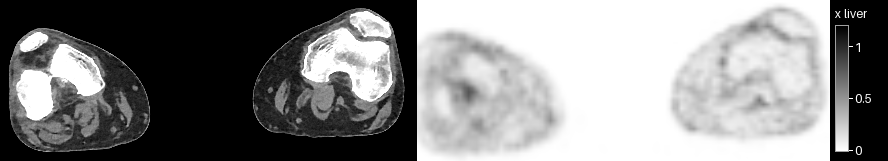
FDG PET/CT, transverse slice; CT on the left, PET in inverted gray scale on the right.
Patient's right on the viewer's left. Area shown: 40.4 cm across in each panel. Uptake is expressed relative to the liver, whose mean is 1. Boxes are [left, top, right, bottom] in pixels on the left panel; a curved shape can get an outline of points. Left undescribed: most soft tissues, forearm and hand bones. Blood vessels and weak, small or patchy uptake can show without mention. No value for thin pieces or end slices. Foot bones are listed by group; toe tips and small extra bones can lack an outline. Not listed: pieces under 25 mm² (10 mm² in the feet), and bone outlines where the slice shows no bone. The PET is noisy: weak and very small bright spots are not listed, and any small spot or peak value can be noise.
At or near the knees.
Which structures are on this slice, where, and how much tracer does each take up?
The left femur is at [303, 27, 392, 99], mean uptake 0.1 times the liver's. The right femur is at [17, 44, 104, 119], mean uptake 0.3 times the liver's. Left patella [350, 10, 391, 37]: mean uptake 0.1 times the liver's. The right patella is at [20, 31, 47, 50], mean uptake 0.3 times the liver's.